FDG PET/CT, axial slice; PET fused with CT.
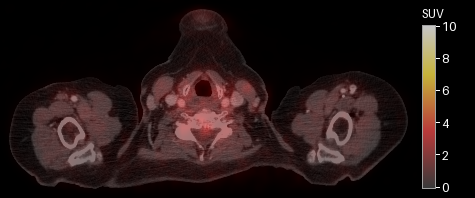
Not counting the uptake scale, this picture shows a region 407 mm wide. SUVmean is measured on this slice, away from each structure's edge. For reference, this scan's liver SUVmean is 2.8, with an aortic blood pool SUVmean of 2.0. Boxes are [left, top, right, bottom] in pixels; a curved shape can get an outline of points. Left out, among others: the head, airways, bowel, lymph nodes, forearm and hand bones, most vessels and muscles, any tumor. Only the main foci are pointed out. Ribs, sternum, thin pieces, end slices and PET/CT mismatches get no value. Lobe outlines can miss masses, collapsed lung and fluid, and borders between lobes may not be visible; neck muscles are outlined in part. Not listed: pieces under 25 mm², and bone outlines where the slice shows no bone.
Middle of the neck.
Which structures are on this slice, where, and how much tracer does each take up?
The left paraspinal muscles (part) are at [213, 141, 229, 157]. Right paraspinal muscles (part): [168, 141, 190, 156]. The left clavicle is at [309, 152, 314, 159]. The left humerus is at [326, 111, 352, 145], mean SUV 0.7. Right humerus, [58, 117, 84, 148], mean SUV 0.9. Left scapula, [317, 142, 343, 162], mean SUV 0.6. Right scapula [68, 143, 94, 164]: mean SUV 0.6. Cervical vertebra [176, 111, 232, 143]: mean SUV 2.0.